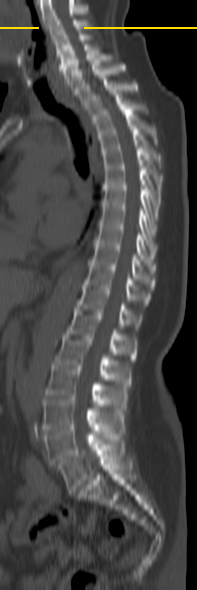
Sagittal CT along the spine; the yellow line, broken over the vertebra, marks the level of the next picture.
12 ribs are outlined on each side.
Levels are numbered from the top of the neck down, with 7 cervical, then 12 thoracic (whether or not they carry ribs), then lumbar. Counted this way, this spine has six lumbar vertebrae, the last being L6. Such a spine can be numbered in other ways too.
Level: C3.
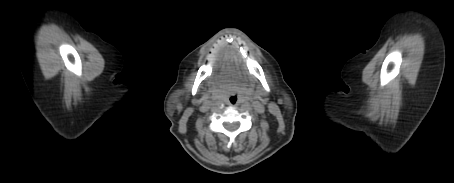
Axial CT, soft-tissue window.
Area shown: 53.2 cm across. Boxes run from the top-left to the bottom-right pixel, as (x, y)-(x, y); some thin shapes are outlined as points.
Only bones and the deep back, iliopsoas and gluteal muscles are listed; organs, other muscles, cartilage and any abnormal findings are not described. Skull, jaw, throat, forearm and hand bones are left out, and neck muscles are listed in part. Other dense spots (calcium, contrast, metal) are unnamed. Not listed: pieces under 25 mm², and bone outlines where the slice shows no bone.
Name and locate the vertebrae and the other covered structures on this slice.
On this slice:
- C3: (210, 110)-(250, 147)
- Left humerus: (381, 51)-(401, 84)
- Right humerus: (60, 44)-(81, 74)